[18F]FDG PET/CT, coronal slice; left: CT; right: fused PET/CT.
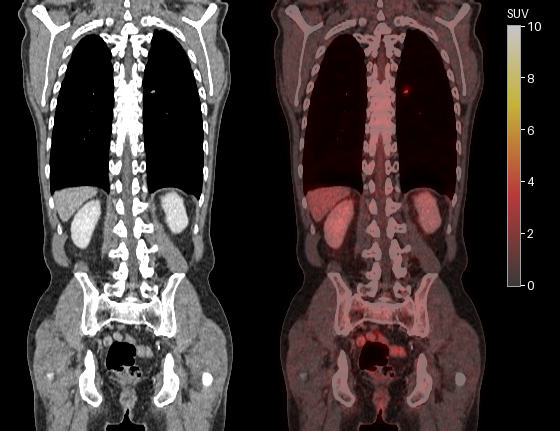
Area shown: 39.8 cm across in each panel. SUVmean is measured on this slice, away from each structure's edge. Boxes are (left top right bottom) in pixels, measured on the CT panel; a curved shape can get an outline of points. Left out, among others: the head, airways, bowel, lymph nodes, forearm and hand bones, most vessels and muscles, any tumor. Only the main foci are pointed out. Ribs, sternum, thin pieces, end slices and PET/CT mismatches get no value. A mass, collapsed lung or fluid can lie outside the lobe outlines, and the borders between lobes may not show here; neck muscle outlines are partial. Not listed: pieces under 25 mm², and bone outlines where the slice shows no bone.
The plane lies in the back part of the trunk.
The left kidney is at (161 191 188 233), SUVmean 1.8, similar to the liver. Right kidney, (70 199 100 248), SUVmean 2.3, similar to the liver. Liver, (53 186 96 222), SUVmean 2.1. Left lower lobe (142 64 202 196): SUVmean 0.4, well below the liver. Right lower lobe (49 66 113 192): SUVmean 0.4, well below the liver. The left upper lobe is at (148 30 190 70), SUVmean 0.4, well below the liver. The right upper lobe is at (65 34 111 78), SUVmean 0.4, well below the liver. Left deep back muscles (131 0 148 21): SUVmean 0.9. Right deep back muscles, (105 0 123 29), SUVmean 0.9. The left gluteus maximus is at (194 326 224 372) and (182 395 213 430), SUVmean 0.7. Right gluteus maximus (35 320 67 372) and (40 380 71 430): SUVmean 0.7. Left gluteus medius, (176 281 206 346), SUVmean 0.8. Right gluteus medius (54 277 80 338): SUVmean 0.8. Right psoas at (106 208 113 228) and (104 232 109 250). The left ilium is at (160 274 184 336), SUVmean 1.5. Left hip bone (153 352 178 406): SUVmean 1.1. The right ilium is at (74 272 97 334), SUVmean 1.3. Right hip bone (78 350 101 406): SUVmean 1.0. The sacrum is at (94 294 162 333), SUVmean 1.5. Left femur at (202 373 211 387). Right femur at (48 375 50 378). Left scapula outline 212,2 215,6 214,12 208,20 203,22 200,28 210,73 210,95 206,56 197,28 184,21 182,17 190,21 198,21: SUVmean 1.0. Right scapula outline 35,6 43,6 48,18 58,26 69,22 69,25 59,31 51,41 44,104 41,104 41,97 45,85 46,62 51,34 45,24 34,14 32,9: SUVmean 0.8. Vertebrae (parts of 18 levels) (124 0 129 6) and (123 11 131 20) and (140 17 150 25) and (106 19 112 25) and (120 22 138 35) and (111 36 125 44) and (131 36 143 46) and (118 47 122 57) and (132 47 138 57) and (132 64 138 80) and (118 66 123 80) and (116 81 138 95) and (116 97 138 111) and (115 112 138 126) and (116 129 138 143) and (116 144 121 156) and (131 144 136 155) and (115 161 119 173) and (132 161 138 173) and (132 178 138 192) and (115 182 120 190) and (132 199 145 215) and (116 201 121 213) and (134 217 152 235) and (114 221 124 235) and (137 240 156 258) and (110 242 126 258) and (140 255 152 276) and (113 264 126 278) and (104 281 123 295) and (140 285 157 297) and (125 294 136 301): SUVmean 1.5. Right ribs at outline 93,21 102,21 102,23 101,25 87,29 80,35 72,38 74,32 76,32 81,26 89,24 and (101 34 109 42) and (62 47 70 57) and (111 47 116 55) and (114 62 118 72) and (58 66 64 76) and (114 75 117 87) and (53 82 59 93) and (114 94 116 100) and (50 99 55 110) and (114 109 116 115) and (48 118 52 128) and (112 124 115 132) and (46 139 49 149) and (110 141 114 151) and (109 161 113 173) and (45 165 48 177) and (49 199 52 207) and (57 225 59 233). Left ribs at (150 17 163 25) and (168 28 184 40) and (145 34 151 42) and (140 49 146 55) and (189 51 195 63) and (137 62 143 70) and (194 69 200 81) and (137 77 141 87) and (199 88 204 98) and (138 94 141 102) and (201 103 206 115) and (203 122 207 134) and (139 124 141 132) and (203 141 207 153) and (138 142 142 153) and (139 163 144 171) and (203 167 207 179) and (200 193 202 205) and (194 225 197 233).